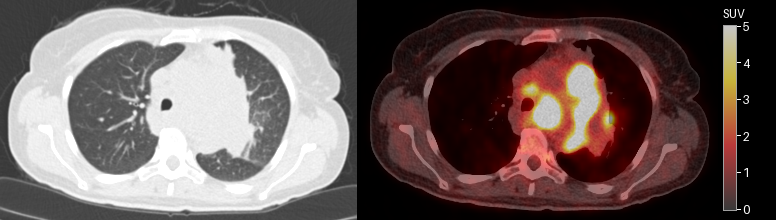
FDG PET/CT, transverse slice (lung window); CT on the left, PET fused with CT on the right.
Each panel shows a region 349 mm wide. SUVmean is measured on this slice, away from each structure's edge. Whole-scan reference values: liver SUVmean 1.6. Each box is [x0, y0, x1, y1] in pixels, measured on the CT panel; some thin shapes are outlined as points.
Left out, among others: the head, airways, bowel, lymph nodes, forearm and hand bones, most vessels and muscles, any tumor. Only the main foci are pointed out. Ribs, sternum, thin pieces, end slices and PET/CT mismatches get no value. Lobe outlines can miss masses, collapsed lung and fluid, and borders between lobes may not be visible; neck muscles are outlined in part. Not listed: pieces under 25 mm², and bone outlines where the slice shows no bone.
Thoracic level.
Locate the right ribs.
At [99, 39, 124, 52] and [63, 76, 72, 95] and [65, 130, 75, 153] and [152, 150, 158, 161] and [136, 167, 144, 174] and [96, 175, 130, 183].
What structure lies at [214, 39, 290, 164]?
Left upper lobe, SUVmean about 0.5 outside the focus, well below the liver.
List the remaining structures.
Sternum: [162, 30, 196, 44]
Aorta: [171, 61, 243, 150]; SUVmean about 1.4 outside the foci, similar to the liver
Vertebrae (parts of two levels): [139, 130, 203, 183] and [168, 184, 172, 194]; SUVmean about 1.3
Left lower lobe: [196, 148, 264, 181]; SUVmean about 0.7, below the liver
Right lower lobe: outline 154,147 152,157 138,169 127,174 108,174 108,171 118,170 125,165 132,164
Left ribs: [228, 33, 239, 38] and [277, 65, 293, 97] and [271, 139, 286, 167] and [187, 152, 205, 178] and [228, 185, 250, 192]
Left scapula: outline 307,143 314,144 315,147 306,152 296,168 274,184 266,196 261,198 261,193 294,166 302,146
Right upper lobe: [68, 41, 184, 172]; SUVmean about 0.3, well below the liver
Right deep back muscles: [137, 176, 167, 194]; SUVmean about 0.7
Right scapula: outline 40,125 51,127 55,149 85,182 85,188 79,186 73,172 57,157 51,147 49,136 39,129
Left deep back muscles: [176, 179, 204, 197]; SUVmean about 0.7
There is a focus of increased uptake at the edge of the aorta (peak over SUV 5, where the scale ends), at [165, 95, 199, 129]. An area of increased uptake lies in the aorta, covering [205, 62, 238, 149]; peak over SUV 5, where the scale ends. Focal uptake at the edge of the left upper lobe, at [241, 111, 253, 130]: peak over SUV 5, where the scale ends. Focal uptake in the chest, near the midline, next to the aorta, at [161, 83, 175, 98]: peak SUV 4.9 in this picture.